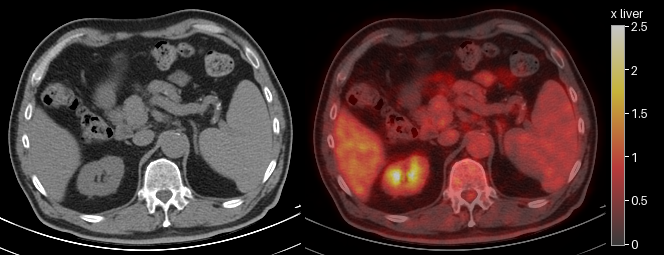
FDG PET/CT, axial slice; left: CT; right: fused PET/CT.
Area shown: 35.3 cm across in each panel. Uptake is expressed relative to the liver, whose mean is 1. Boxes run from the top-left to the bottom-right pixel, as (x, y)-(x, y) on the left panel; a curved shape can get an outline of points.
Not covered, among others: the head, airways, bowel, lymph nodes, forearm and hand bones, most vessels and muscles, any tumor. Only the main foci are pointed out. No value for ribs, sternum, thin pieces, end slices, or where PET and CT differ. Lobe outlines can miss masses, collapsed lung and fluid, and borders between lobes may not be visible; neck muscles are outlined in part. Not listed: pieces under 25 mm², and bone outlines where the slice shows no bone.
Abdominal level.
[{"structure": "left adrenal gland", "location": "(191, 122)-(195, 141)"}, {"structure": "right kidney", "location": "(77, 156)-(123, 195)", "uptake": "mean uptake 1.4 times the liver's"}, {"structure": "liver", "location": "(30, 107)-(81, 200)", "uptake": "here 1.1 times the whole liver's mean"}, {"structure": "pancreas", "location": "outline (159, 81) (175, 87) (182, 104) (205, 103) (205, 107) (178, 108) (167, 100) (169, 98) (163, 91) (159, 91) (155, 102) (151, 103) (150, 100) (155, 95) (150, 90) (150, 85) and (123, 95)-(146, 127)", "uptake": "mean uptake 0.8 times the liver's"}, {"structure": "spleen", "location": "(199, 80)-(271, 191)", "uptake": "mean uptake 0.7 times the liver's"}, {"structure": "stomach", "location": "(95, 49)-(131, 107)"}, {"structure": "aorta", "location": "(160, 131)-(187, 157)", "uptake": "mean uptake 0.8 times the liver's"}, {"structure": "inferior vena cava", "location": "(132, 130)-(153, 145)", "uptake": "mean uptake 0.8 times the liver's"}, {"structure": "portal and splenic vein", "location": "(158, 100)-(196, 114) and (138, 113)-(146, 122)"}, {"structure": "left deep back muscles", "location": "(171, 203)-(227, 226)", "uptake": "mean uptake 0.3 times the liver's"}, {"structure": "right deep back muscles", "location": "(108, 207)-(161, 230)", "uptake": "mean uptake 0.4 times the liver's"}, {"structure": "vertebra", "location": "(144, 159)-(186, 213) and (164, 215)-(168, 226)", "uptake": "mean uptake 0.8 times the liver's"}, {"structure": "right ribs", "location": "(32, 74)-(39, 81) and (25, 105)-(31, 119) and (22, 136)-(28, 148) and (33, 177)-(45, 195) and (81, 215)-(102, 222)"}, {"structure": "left ribs", "location": "(246, 49)-(258, 68) and (265, 88)-(272, 102) and (274, 119)-(278, 133) and (263, 162)-(275, 181) and (185, 189)-(192, 197) and (223, 200)-(241, 207)"}]
On PET there is increased uptake at (87, 171)-(94, 181) and (103, 171)-(109, 178), in or next to the right kidney (highest among them: peak above 2.5 times the liver's mean, the top of the scale).